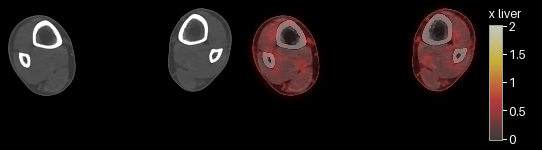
18F-FDG PET/CT, axial view (bone window); left: CT; right: fused PET/CT.
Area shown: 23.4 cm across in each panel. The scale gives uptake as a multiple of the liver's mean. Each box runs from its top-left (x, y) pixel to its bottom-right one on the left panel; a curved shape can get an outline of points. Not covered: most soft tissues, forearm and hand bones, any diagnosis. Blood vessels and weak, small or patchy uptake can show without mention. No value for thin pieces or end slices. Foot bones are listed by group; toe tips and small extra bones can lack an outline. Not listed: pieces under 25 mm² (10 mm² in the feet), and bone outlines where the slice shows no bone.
The slice passes through the lower legs.
Anatomy and uptake:
Left fibula: (210, 48) to (223, 62)
Right fibula: (18, 51) to (31, 67)
Left tibia: (178, 13) to (209, 46); mean uptake 0.1 times the liver's
Right tibia: (32, 19) to (61, 49); mean uptake 0.1 times the liver's